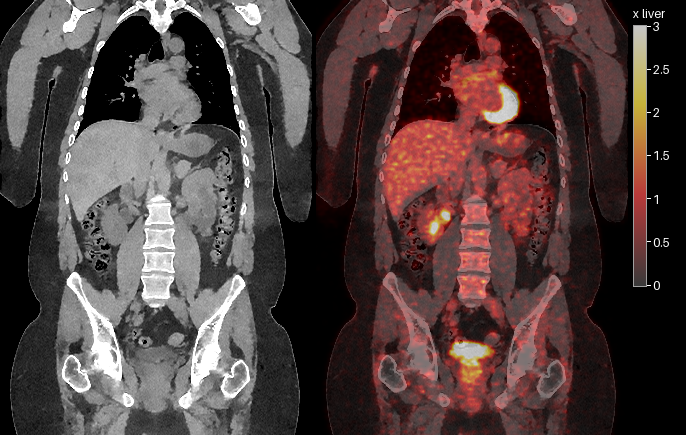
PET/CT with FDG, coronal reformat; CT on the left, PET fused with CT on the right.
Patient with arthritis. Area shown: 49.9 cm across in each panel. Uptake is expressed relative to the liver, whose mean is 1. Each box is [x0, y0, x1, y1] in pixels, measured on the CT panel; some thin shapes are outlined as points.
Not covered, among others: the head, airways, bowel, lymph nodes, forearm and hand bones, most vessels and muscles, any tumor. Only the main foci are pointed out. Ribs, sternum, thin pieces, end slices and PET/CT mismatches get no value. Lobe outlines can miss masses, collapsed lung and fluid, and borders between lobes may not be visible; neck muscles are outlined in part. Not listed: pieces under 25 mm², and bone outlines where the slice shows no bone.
The plane lies in the middle of the trunk.
The bladder is at [138, 346, 171, 360], peak above the display maximum of 3 x liver. Right kidney, [100, 204, 123, 244], about 1.2 x liver. Liver [68, 119, 158, 220]: mean uptake on this slice 1.1 times the whole liver's mean. The lower lobe of the left lung is at outline 199,117 214,117 215,119 235,117 238,134 228,125 221,124 221,121 219,123 202,120 196,121. Lower lobe of the right lung outline 138,100 140,104 139,110 134,120 108,116 107,118 91,121 77,133 83,117 90,117 107,110 127,110 134,106: about 0.3 x liver. The middle lobe of the right lung is at [83, 84, 137, 116], about 0.3 x liver. Upper lobe of the left lung, [170, 12, 235, 118], about 0.2 x liver. Upper lobe of the right lung, [87, 15, 158, 93], about 0.2 x liver. Pancreas, [177, 159, 190, 175], about 0.7 x liver. Stomach with its contents, [164, 132, 212, 155], about 0.8 x liver. Heart muscle [172, 91, 199, 123]: above the display maximum of 3 x liver. Left atrium, [143, 74, 185, 113], about 0.9 x liver. Right atrium: [145, 106, 154, 115]. Left ventricle: [177, 97, 187, 111]. Aorta, [152, 155, 169, 191] and [169, 37, 183, 50], about 0.7 x liver. Left iliac vein [168, 294, 187, 320]: about 0.8 x liver. The right iliac vein is at [132, 301, 137, 306]. IVC [133, 161, 150, 195] and [138, 110, 159, 139]: about 0.7 x liver. The portal or splenic vein is at [175, 165, 181, 176]. Pulmonary artery [140, 62, 166, 76] and [169, 55, 184, 68]: about 0.8 x liver. Left gluteus maximus [232, 415, 242, 434]: about 0.2 x liver. Right gluteus maximus at [75, 424, 79, 431]. Left gluteus medius, [229, 290, 251, 355], about 0.3 x liver. Right gluteus medius [57, 289, 79, 359]: about 0.3 x liver. The left gluteus minimus is at [219, 311, 231, 356], about 0.6 x liver. Right gluteus minimus, [74, 302, 92, 355], about 0.5 x liver. The left iliopsoas muscle is at [174, 217, 229, 324], about 0.2 x liver. Right iliopsoas muscle, outline 138,219 140,219 143,235 142,265 140,266 139,281 137,288 125,308 121,311 121,314 115,321 110,321 91,303 82,282 84,280 87,281 93,289 99,292 111,292 115,295 117,293 119,290 117,280 119,247 124,236 127,235 127,232, about 0.2 x liver. The left iliac bone and acetabulum are at outline 234,275 242,277 244,285 230,302 221,319 217,335 219,353 207,357 205,363 209,366 209,371 193,386 191,383 191,367 198,329 229,294, about 0.4 x liver. Left ischium [179, 391, 191, 406]: about 0.4 x liver. The right iliac bone and acetabulum are at outline 72,271 78,272 82,289 90,303 95,309 102,312 111,324 118,356 120,357 120,380 118,381 105,373 105,367 108,364 107,355 95,353 91,349 93,345 93,327 91,326 90,317 76,292 66,283 66,279, about 0.4 x liver. The right ischiopubic ramus and ischium are at [121, 391, 132, 405]. Sacrum at [149, 302, 164, 306]. Left femur, [222, 360, 249, 398] and [202, 350, 219, 370], about 0.1 x liver. Right femur [62, 354, 89, 391] and [91, 349, 111, 370]: about 0.1 x liver. The left scapula is at [236, 2, 260, 23], about 0.5 x liver. Right scapula outline 66,0 70,0 79,9 90,9 78,16 73,30 63,30 63,22 69,18 72,9: about 0.5 x liver. Vertebrae (parts of 8 levels), [146, 0, 154, 1] and [166, 0, 173, 1] and [135, 0, 184, 21] and [154, 22, 168, 31] and [152, 194, 164, 199] and [144, 204, 173, 223] and [143, 227, 174, 248] and [142, 251, 174, 270] and [140, 275, 173, 296], about 0.9 x liver. The right ribs are at [117, 5, 138, 21] and [96, 41, 104, 50] and [88, 66, 93, 76] and [82, 86, 86, 98] and [79, 106, 82, 114] and [74, 121, 79, 130] and [68, 135, 73, 145] and [65, 152, 69, 163] and [63, 172, 67, 180] and [65, 195, 67, 203]. The left ribs are at [184, 5, 199, 15] and [216, 37, 223, 46] and [227, 64, 231, 75] and [230, 86, 235, 95] and [235, 104, 238, 114] and [239, 120, 243, 129] and [241, 135, 246, 145] and [244, 154, 248, 165] and [244, 177, 248, 186] and [241, 205, 246, 214].
On PET there is increased uptake at [113, 219, 121, 234], in or next to the right kidney (peak above the display maximum of 3 x liver). The bladder's area of uptake on PET is larger than its outline on the CT.
There is increased uptake at [124, 210, 133, 220] (peak above the display maximum of 3 x liver).